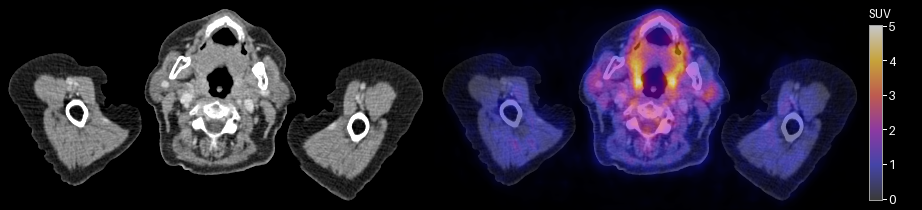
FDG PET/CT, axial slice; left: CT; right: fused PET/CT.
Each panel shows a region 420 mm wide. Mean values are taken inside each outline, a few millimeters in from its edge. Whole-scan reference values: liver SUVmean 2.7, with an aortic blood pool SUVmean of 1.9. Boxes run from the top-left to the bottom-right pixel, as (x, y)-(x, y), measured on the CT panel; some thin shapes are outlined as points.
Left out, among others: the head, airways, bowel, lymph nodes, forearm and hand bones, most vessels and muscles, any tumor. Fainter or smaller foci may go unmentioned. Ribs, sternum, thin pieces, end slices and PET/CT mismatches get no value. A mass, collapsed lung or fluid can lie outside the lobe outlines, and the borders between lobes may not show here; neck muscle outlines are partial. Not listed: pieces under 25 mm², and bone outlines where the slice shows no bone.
Level of the upper cervical spine.
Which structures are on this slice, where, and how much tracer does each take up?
Left humerus (347, 112)-(368, 142): mean SUV 0.6. Right humerus, (66, 100)-(87, 127), mean SUV 0.7. Cervical vertebrae (parts of two levels), (203, 101)-(239, 132) and (191, 104)-(200, 114) and (195, 118)-(205, 131) and (209, 135)-(217, 146), mean SUV 2.4.
Focal uptake at the level of the upper neck, right of the midline, in front of the spine, at (198, 60)-(208, 87): SUV up to 4.9 here. A focus of increased uptake lies at the level of the upper neck, over 4 cm in front of the spine, at (240, 49)-(247, 54); SUV up to 3.8 here.